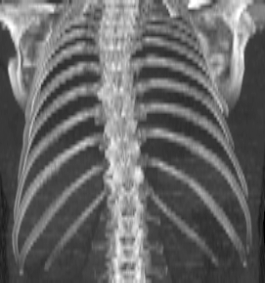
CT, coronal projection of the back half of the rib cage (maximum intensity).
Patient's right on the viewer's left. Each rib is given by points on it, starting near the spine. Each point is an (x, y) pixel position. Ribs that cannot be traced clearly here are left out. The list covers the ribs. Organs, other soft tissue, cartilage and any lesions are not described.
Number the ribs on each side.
Right 2nd rib: (72, 4)
Right 3rd rib: (69, 15)
Right 4th rib: (67, 25)
Left 4th rib: (149, 18) (188, 28)
Right 5th rib: (87, 32) (65, 38) (44, 62)
Left 5th rib: (147, 27) (167, 29) (186, 39)
Right 6th rib: (86, 47) (65, 53) (45, 72)
Left 6th rib: (144, 41) (165, 44) (186, 51)
Right 7th rib: (86, 66) (66, 75) (46, 91)
Left 7th rib: (144, 61) (165, 62) (186, 70)
Right 8th rib: (88, 89) (67, 96) (48, 112)
Left 8th rib: (145, 84) (166, 85) (187, 89)
Right 9th rib: (89, 112) (70, 122) (50, 138)
Left 9th rib: (147, 107) (168, 107) (190, 114)
Right 10th rib: (92, 140) (72, 150) (53, 167)
Left 10th rib: (149, 132) (170, 136) (192, 145)
Right 11th rib: (96, 169) (75, 184) (56, 205)
Left 11th rib: (153, 162) (174, 172) (197, 188)
Right 12th rib: (97, 201) (76, 225) (55, 253)
Left 12th rib: (156, 199) (176, 220) (197, 239)